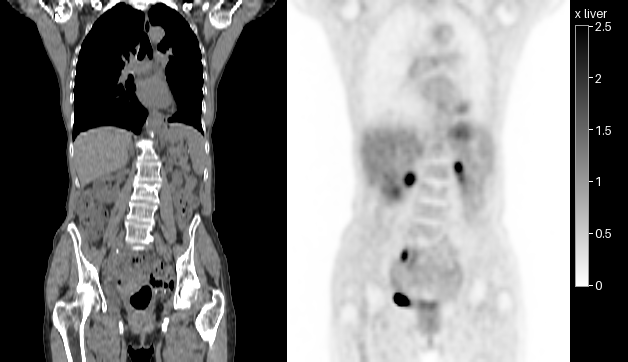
[18F]FDG PET/CT, coronal view; left: CT; right: PET, darker meaning more uptake.
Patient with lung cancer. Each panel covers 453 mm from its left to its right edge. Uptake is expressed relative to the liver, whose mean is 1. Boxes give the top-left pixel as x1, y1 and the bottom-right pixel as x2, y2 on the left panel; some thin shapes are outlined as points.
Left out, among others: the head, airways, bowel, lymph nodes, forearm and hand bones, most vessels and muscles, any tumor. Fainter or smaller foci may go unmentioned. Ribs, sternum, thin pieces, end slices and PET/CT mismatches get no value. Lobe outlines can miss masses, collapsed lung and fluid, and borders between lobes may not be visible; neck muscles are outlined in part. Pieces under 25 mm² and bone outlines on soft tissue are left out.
The plane lies in the middle of the trunk.
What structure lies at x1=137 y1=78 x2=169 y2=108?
Left atrium, mean uptake 0.7 times the liver's.
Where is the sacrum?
At x1=133 y1=247 x2=142 y2=249.
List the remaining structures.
Right clavicle: x1=92 y1=3 x2=100 y2=8
Right upper lobe: x1=76 y1=3 x2=144 y2=68; mean uptake 0.2 times the liver's
Left humerus: x1=209 y1=0 x2=241 y2=27; mean uptake 0.2 times the liver's
Right ribs: x1=104 y1=0 x2=121 y2=11 and x1=86 y1=25 x2=90 y2=33 and x1=75 y1=47 x2=79 y2=52 and x1=73 y1=59 x2=76 y2=65 and x1=72 y1=72 x2=75 y2=77 and x1=70 y1=81 x2=73 y2=89 and x1=70 y1=94 x2=73 y2=102 and x1=71 y1=112 x2=73 y2=127 and x1=70 y1=144 x2=72 y2=155 and x1=76 y1=178 x2=78 y2=186
Right ilium and acetabulum: outline 68,225 74,225 77,228 82,255 95,268 98,283 104,296 105,311 102,311 102,303 96,299 92,292 78,292 78,262 71,234 67,230; mean uptake 0.4 times the liver's
Right iliopsoas: outline 132,169 130,192 120,230 115,237 115,242 105,250 100,264 95,267 83,255 83,243 86,240 88,246 94,247 95,250 100,250 101,247 105,246 105,231 110,221 116,197; mean uptake 0.4 times the liver's
Vertebrae (parts of six levels): x1=133 y1=0 x2=147 y2=8 and x1=137 y1=140 x2=156 y2=158 and x1=135 y1=162 x2=161 y2=180 and x1=131 y1=181 x2=159 y2=202 and x1=127 y1=203 x2=156 y2=224 and x1=125 y1=222 x2=151 y2=242; mean uptake 0.6 times the liver's
Right iliac vein: outline 122,231 124,236 121,240 120,246 115,250 115,255 113,256 112,261 108,261 108,256 110,255 112,247 114,246 117,237 120,236
Spleen: x1=185 y1=128 x2=204 y2=174; mean uptake 0.8 times the liver's
Left iliopsoas: x1=174 y1=231 x2=188 y2=255
Right gluteus medius: x1=47 y1=234 x2=70 y2=305; mean uptake 0.4 times the liver's
Left gluteus minimus: x1=194 y1=250 x2=207 y2=289
Left kidney: x1=165 y1=156 x2=186 y2=196; mean uptake 2.0 times the liver's
Pancreas: x1=171 y1=147 x2=185 y2=161
Right inferior pubic (ischiopubic) ramus: x1=119 y1=321 x2=123 y2=333
Left inferior pubic (ischiopubic) ramus: x1=162 y1=318 x2=168 y2=330
Right femur: x1=53 y1=290 x2=99 y2=361; mean uptake 0.4 times the liver's
Left gluteus medius: x1=196 y1=225 x2=218 y2=286; mean uptake 0.3 times the liver's
Right humerus: x1=38 y1=0 x2=71 y2=21; mean uptake 0.2 times the liver's
Left ribs: x1=163 y1=0 x2=176 y2=8 and x1=191 y1=25 x2=196 y2=33 and x1=200 y1=44 x2=203 y2=52 and x1=202 y1=59 x2=204 y2=65 and x1=203 y1=72 x2=206 y2=80 and x1=203 y1=87 x2=206 y2=96 and x1=202 y1=100 x2=204 y2=111 and x1=202 y1=122 x2=204 y2=133 and x1=205 y1=144 x2=208 y2=152 and x1=204 y1=169 x2=207 y2=180
Right lower lobe: x1=72 y1=69 x2=147 y2=139; mean uptake 0.3 times the liver's
Left clavicle: x1=183 y1=3 x2=190 y2=11
Left iliac vein: x1=152 y1=234 x2=169 y2=261
Right gluteus minimus: x1=61 y1=253 x2=77 y2=302; mean uptake 0.4 times the liver's
Left femur: x1=196 y1=290 x2=223 y2=349 and x1=181 y1=284 x2=198 y2=302; mean uptake 0.3 times the liver's
Left lower lobe: x1=168 y1=103 x2=202 y2=133; mean uptake 0.3 times the liver's
Right scapula: x1=75 y1=0 x2=82 y2=5
Pulmonary artery: x1=125 y1=62 x2=151 y2=74 and x1=155 y1=53 x2=164 y2=65
Aorta: x1=146 y1=112 x2=161 y2=136 and x1=152 y1=28 x2=164 y2=36; mean uptake 0.7 times the liver's
Left scapula: x1=203 y1=3 x2=207 y2=8
Left upper lobe: x1=149 y1=3 x2=202 y2=102; mean uptake 0.2 times the liver's
Left ilium and acetabulum: x1=173 y1=215 x2=199 y2=308; mean uptake 0.4 times the liver's
Left psoas: x1=160 y1=181 x2=175 y2=242; mean uptake 0.3 times the liver's
Liver: x1=75 y1=128 x2=131 y2=186; mean uptake on this slice 1.0 times the whole liver's mean
Right kidney: x1=93 y1=175 x2=115 y2=202; mean uptake 1.4 times the liver's
Right middle lobe: x1=116 y1=69 x2=120 y2=71
Increased uptake in or close to the left kidney lies at x1=167 y1=162 x2=175 y2=171; peak above 2.5 times the liver's mean, the top of the scale.
There is increased uptake outside the named organs at x1=115 y1=253 x2=120 y2=258 (peak above 2.5 times the liver's mean, the top of the scale). Uptake is also increased at x1=107 y1=293 x2=122 y2=305 and x1=118 y1=175 x2=127 y2=186 (brightest of these: peak above 2.5 times the liver's mean, the top of the scale).